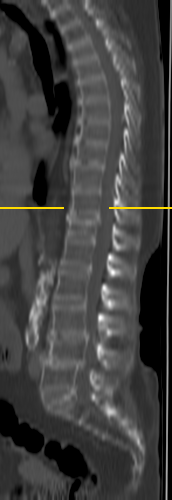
The yellow line on this side view shows where the following axial slice lies.
Level: T11.
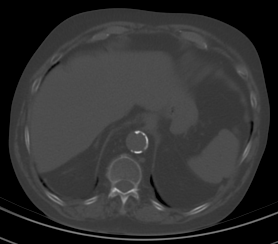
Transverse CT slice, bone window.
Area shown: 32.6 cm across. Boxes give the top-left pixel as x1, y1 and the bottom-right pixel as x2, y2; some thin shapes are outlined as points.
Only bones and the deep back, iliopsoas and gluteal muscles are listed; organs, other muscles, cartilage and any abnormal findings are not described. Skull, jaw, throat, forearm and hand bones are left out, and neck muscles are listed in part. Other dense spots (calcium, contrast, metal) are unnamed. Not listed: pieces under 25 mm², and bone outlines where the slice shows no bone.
| Structure | Location |
|---|---|
| T11 vertebra | x1=108 y1=156 x2=141 y2=203 |
| left 7th rib | x1=238 y1=71 x2=247 y2=78 |
| left 8th rib | x1=250 y1=94 x2=255 y2=108 |
| left 9th rib | x1=240 y1=143 x2=250 y2=162 |
| left 10th rib | x1=186 y1=203 x2=208 y2=215 |
| left 11th rib | x1=152 y1=201 x2=164 y2=210 |
| right 8th rib | x1=32 y1=78 x2=39 y2=92 |
| right 9th rib | x1=25 y1=127 x2=29 y2=151 |
| right 10th rib | x1=45 y1=191 x2=64 y2=205 |
| right 11th rib | x1=84 y1=197 x2=96 y2=204 |
| left deep back muscles | x1=127 y1=201 x2=165 y2=221 |
| right deep back muscles | x1=74 y1=200 x2=119 y2=217 |